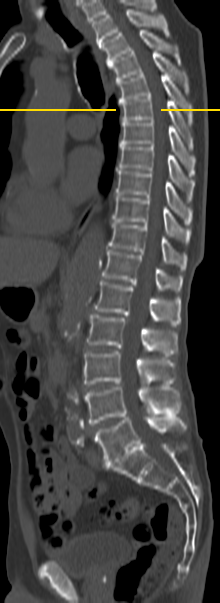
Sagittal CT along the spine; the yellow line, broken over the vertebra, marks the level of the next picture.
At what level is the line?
The line crosses the T6 vertebral body.
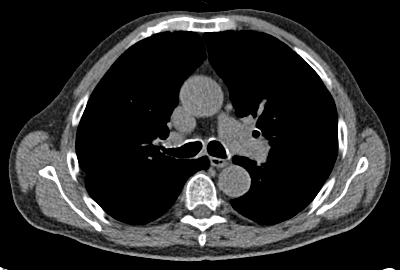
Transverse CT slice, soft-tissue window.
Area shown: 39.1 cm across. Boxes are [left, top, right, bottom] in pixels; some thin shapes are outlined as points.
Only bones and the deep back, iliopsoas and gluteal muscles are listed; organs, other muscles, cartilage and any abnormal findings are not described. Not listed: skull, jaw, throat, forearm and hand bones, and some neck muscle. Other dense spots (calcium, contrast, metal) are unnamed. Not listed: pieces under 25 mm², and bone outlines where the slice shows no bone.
The part of T5 is at [199, 234, 204, 244]. The T6 vertebra is at [187, 174, 216, 210] and [181, 215, 225, 230]. The left 4th rib is at [296, 49, 330, 85]. Left 5th rib at [337, 121, 346, 157]. Left 6th rib at [308, 180, 333, 213]. The right 4th rib is at [73, 97, 87, 125]. The right 5th rib is at [68, 154, 78, 180]. Right 6th rib at [85, 198, 107, 222]. The sternum is at [186, 18, 222, 31]. The left scapula is at outline 361,158 365,158 366,168 350,180 344,194 332,206 321,213 317,213 322,205 330,204 341,194. Right scapula: outline 48,166 54,169 65,196 88,219 96,222 100,226 100,230 96,229 69,204 52,179 40,174 40,170. Left deep back muscles: [208, 226, 242, 242]. Right deep back muscles at [160, 225, 196, 242].